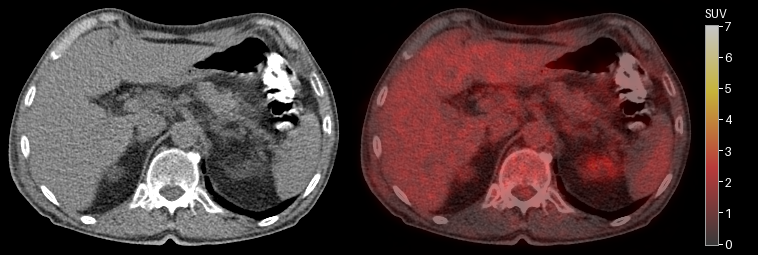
PET/CT with FDG, axial slice; CT on the left, PET fused with CT on the right.
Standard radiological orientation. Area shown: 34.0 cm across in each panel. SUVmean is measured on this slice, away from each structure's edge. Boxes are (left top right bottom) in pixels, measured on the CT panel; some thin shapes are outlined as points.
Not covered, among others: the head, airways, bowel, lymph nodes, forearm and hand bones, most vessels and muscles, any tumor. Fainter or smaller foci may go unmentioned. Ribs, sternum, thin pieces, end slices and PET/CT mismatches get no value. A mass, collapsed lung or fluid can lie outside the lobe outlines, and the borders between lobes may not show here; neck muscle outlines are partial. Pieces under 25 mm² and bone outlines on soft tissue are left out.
Abdominal level.
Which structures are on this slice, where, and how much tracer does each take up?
| Structure | Location | Uptake |
|---|---|---|
| left adrenal gland | (209 122 236 137) | - |
| right adrenal gland | (131 135 146 143) | - |
| left kidney | (232 162 253 178) | - |
| right kidney | (107 166 123 180) | - |
| liver | (29 29 216 209) and (146 95 160 106) | SUVmean 1.7 |
| left lower lobe | (206 181 211 191) | - |
| pancreas | outline 198,81 210,81 218,90 230,90 240,99 240,114 256,122 257,128 263,130 262,134 255,134 240,118 218,114 214,106 207,105 194,92 | SUVmean 1.4, below the liver |
| spleen | (272 115 320 197) | SUVmean 1.4, below the liver |
| stomach | (167 35 268 85) | SUVmean 0.7, below the liver |
| aorta | (171 121 197 146) | SUVmean 1.6, similar to the liver |
| inferior vena cava | (137 113 165 137) | SUVmean 1.6, similar to the liver |
| portal and splenic vein | (124 98 143 111) and (209 106 217 114) | - |
| left deep back muscles | (177 210 246 235) | SUVmean 0.7 |
| right deep back muscles | (103 210 166 231) | SUVmean 0.6 |
| vertebra | (141 149 199 212) | SUVmean 2.0 |
| right ribs | (26 86 34 103) and (21 136 28 155) and (129 185 147 208) and (41 186 57 203) and (81 216 94 223) | - |
| left ribs | (311 73 322 94) and (323 116 330 132) and (304 173 319 195) and (196 189 222 212) and (260 216 277 225) | - |